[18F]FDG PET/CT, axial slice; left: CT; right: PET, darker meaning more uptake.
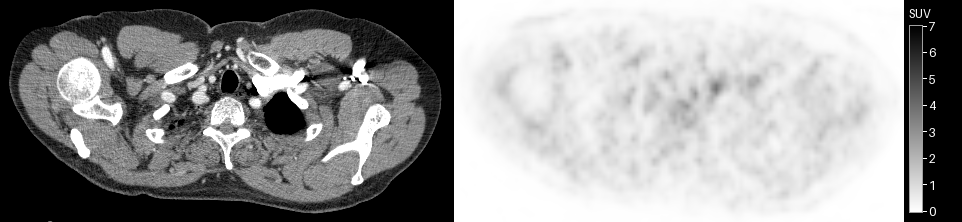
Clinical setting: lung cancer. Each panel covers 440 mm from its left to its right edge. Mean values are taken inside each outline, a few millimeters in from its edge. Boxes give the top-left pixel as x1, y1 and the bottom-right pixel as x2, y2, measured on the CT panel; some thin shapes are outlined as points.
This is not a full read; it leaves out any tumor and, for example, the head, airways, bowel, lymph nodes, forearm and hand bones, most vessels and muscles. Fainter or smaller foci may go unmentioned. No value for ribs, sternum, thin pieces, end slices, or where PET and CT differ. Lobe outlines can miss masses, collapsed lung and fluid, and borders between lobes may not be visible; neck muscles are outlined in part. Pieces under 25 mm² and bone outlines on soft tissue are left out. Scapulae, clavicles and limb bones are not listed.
Lower neck and top of the chest.
The upper lobe of the left lung is at x1=263 y1=92 x2=305 y2=134, mean SUV 0.8. The upper lobe of the right lung is at x1=174 y1=119 x2=184 y2=125. The left paraspinal muscles are at x1=234 y1=142 x2=267 y2=168, mean SUV 0.8. The right paraspinal muscles are at x1=185 y1=138 x2=221 y2=168, mean SUV 1.0. The vertebra is at x1=211 y1=98 x2=244 y2=123 and outline 206,129 216,130 223,135 233,135 238,130 248,132 247,137 240,138 231,146 228,153 230,169 226,168 222,146 203,132, mean SUV 1.9. Right ribs at x1=154 y1=104 x2=168 y2=118 and x1=146 y1=129 x2=160 y2=141. The left ribs are at x1=288 y1=90 x2=307 y2=108 and x1=308 y1=124 x2=321 y2=138.
Focal uptake in the lower neck or upper chest, left of the midline, at x1=257 y1=82 x2=266 y2=93: SUV up to 3.8 here.